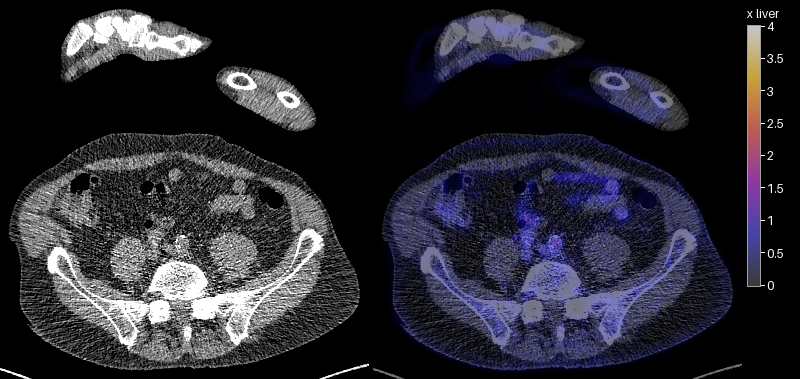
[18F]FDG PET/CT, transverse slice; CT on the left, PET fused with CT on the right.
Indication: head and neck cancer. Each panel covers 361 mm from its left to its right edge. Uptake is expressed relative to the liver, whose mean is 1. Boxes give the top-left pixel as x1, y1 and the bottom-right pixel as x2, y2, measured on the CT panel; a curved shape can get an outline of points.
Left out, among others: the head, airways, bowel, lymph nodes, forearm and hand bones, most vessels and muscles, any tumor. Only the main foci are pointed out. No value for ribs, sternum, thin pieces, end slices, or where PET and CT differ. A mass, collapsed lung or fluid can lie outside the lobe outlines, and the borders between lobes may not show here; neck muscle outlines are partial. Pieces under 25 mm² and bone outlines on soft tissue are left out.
Pelvic level.
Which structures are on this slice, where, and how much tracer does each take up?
[{"structure": "left common iliac artery", "location": "x1=176 y1=235 x2=189 y2=246"}, {"structure": "right common iliac artery", "location": "x1=148 y1=229 x2=163 y2=245"}, {"structure": "left common iliac vein", "location": "x1=162 y1=243 x2=192 y2=257"}, {"structure": "right common iliac vein", "location": "x1=147 y1=246 x2=158 y2=260"}, {"structure": "left paraspinal muscles", "location": "x1=193 y1=325 x2=227 y2=356", "uptake": "about 0.4 x liver"}, {"structure": "right paraspinal muscles", "location": "x1=139 y1=325 x2=180 y2=359", "uptake": "about 0.3 x liver"}, {"structure": "left gluteus medius", "location": "outline 312,258 317,260 318,273 308,294 274,324 253,327 253,318 262,304 289,283", "uptake": "about 0.2 x liver"}, {"structure": "right gluteus medius", "location": "outline 54,277 61,278 79,297 101,312 112,331 108,333 70,310 51,285", "uptake": "about 0.2 x liver"}, {"structure": "left psoas muscle", "location": "x1=210 y1=234 x2=254 y2=277", "uptake": "about 0.3 x liver"}, {"structure": "left iliacus muscle", "location": "outline 295,237 294,256 283,274 257,287 244,287 245,281 271,269", "uptake": "about 0.2 x liver"}, {"structure": "right psoas muscle", "location": "x1=111 y1=238 x2=144 y2=280", "uptake": "about 0.2 x liver"}, {"structure": "right iliacus muscle", "location": "x1=79 y1=274 x2=116 y2=296", "uptake": "about 0.2 x liver"}, {"structure": "left iliac bone", "location": "outline 306,229 312,229 321,238 320,248 290,279 259,302 247,322 246,335 236,344 225,327 239,294 261,288 282,276 288,270 299,238", "uptake": "about 0.5 x liver"}, {"structure": "right iliac bone", "location": "outline 56,247 65,250 78,279 92,293 123,301 124,309 137,329 129,347 120,340 115,327 100,310 68,281 48,270 48,256", "uptake": "about 0.5 x liver"}, {"structure": "sacrum", "location": "x1=193 y1=292 x2=238 y2=316 and x1=125 y1=301 x2=166 y2=320 and x1=185 y1=328 x2=189 y2=335", "uptake": "about 0.4 x liver"}, {"structure": "vertebra", "location": "x1=148 y1=261 x2=206 y2=297 and x1=156 y1=313 x2=167 y2=320", "uptake": "about 0.4 x liver"}]